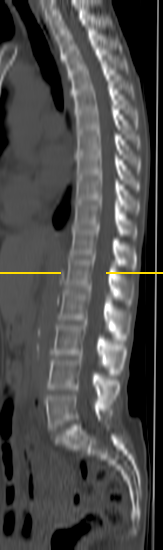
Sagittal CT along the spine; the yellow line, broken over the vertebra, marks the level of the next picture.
The line crosses the L1 vertebral body.
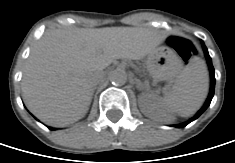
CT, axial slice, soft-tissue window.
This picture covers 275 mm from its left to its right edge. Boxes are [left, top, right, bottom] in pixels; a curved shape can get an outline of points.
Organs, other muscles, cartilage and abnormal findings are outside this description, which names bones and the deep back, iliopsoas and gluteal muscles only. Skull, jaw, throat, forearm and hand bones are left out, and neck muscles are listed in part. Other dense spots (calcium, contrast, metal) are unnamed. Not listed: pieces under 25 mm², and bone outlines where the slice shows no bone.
The L1 vertebra is at [90, 87, 141, 131]. The left 9th rib is at [215, 70, 220, 79]. The left 10th rib is at [210, 96, 216, 107]. Left 11th rib at [186, 120, 195, 127]. The left 12th rib is at [161, 127, 171, 128]. Right 8th rib: [22, 48, 28, 57]. Right 9th rib: [15, 72, 20, 80]. Right 10th rib: [17, 97, 22, 107]. The right 11th rib is at [36, 122, 47, 130]. Left deep back muscles: [121, 125, 172, 147]. The right deep back muscles are at [57, 129, 112, 147]. Right psoas: [91, 108, 95, 116].